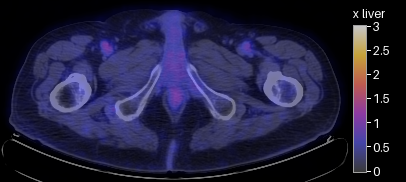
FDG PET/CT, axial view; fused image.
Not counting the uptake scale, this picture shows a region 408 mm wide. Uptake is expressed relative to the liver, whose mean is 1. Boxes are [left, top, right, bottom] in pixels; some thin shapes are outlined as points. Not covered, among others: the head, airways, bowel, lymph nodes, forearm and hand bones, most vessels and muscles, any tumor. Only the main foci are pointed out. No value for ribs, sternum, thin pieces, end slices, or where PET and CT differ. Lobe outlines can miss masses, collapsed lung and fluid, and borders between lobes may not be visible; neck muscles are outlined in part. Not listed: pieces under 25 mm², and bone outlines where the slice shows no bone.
Pelvis.
[{"structure": "left gluteus maximus", "location": "[192, 112, 289, 150]", "uptake": "mean uptake 0.3 times the liver's"}, {"structure": "right gluteus maximus", "location": "[58, 116, 156, 149]", "uptake": "mean uptake 0.3 times the liver's"}, {"structure": "left iliopsoas", "location": "[261, 59, 276, 74]"}, {"structure": "right iliopsoas", "location": "[76, 62, 89, 75]"}, {"structure": "left inferior pubic (ischiopubic) ramus and ischium", "location": "outline 186,64 195,69 209,88 234,101 235,110 229,119 221,120 212,115 207,102 188,75", "uptake": "mean uptake 0.3 times the liver's"}, {"structure": "right inferior pubic (ischiopubic) ramus and ischium", "location": "outline 158,64 161,71 139,114 128,121 121,119 115,111 116,102 140,90", "uptake": "mean uptake 0.3 times the liver's"}, {"structure": "left femur", "location": "[263, 72, 302, 106]", "uptake": "mean uptake 0.4 times the liver's"}, {"structure": "right femur", "location": "[49, 73, 90, 112]", "uptake": "mean uptake 0.3 times the liver's"}]